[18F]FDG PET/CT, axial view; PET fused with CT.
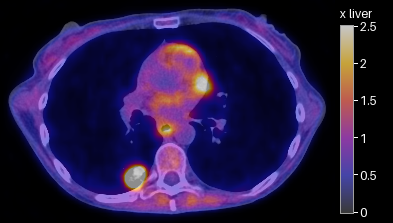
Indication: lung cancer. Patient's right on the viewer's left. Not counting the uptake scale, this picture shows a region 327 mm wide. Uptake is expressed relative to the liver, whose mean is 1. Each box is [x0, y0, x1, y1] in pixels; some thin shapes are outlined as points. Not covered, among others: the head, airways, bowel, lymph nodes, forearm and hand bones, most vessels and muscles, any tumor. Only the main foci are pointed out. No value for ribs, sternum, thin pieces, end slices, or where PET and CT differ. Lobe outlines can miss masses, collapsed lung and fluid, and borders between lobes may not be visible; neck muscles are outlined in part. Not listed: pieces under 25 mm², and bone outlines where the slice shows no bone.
Chest.
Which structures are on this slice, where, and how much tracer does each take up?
Outlined structures:
Left lower lobe: [188, 110, 297, 190]; mean uptake 0.3 times the liver's
Right lower lobe: [60, 117, 161, 193]; mean uptake 0.3 times the liver's
Left upper lobe: [167, 23, 295, 118]; mean uptake 0.3 times the liver's
Right upper lobe: [44, 30, 169, 159]; mean uptake 0.2 times the liver's
Left atrium: [154, 94, 192, 118]; mean uptake 1.2 times the liver's
Aorta: [147, 63, 178, 90] and [174, 123, 195, 144]; mean uptake 0.8 times the liver's
Junction of the right ventricular outflow tract and the main pulmonary artery: [171, 45, 199, 78]; mean uptake 1.4 times the liver's
Pulmonary artery: [124, 104, 136, 113]
Left deep back muscles: [177, 194, 216, 210]; mean uptake 1.2 times the liver's away from the focus
Right deep back muscles: [136, 194, 167, 210]
Sternum: [153, 17, 180, 28]
Vertebrae (parts of two levels): [141, 143, 203, 198] and [170, 199, 175, 209]; mean uptake 1.1 times the liver's
Right ribs: [48, 60, 64, 79] and [39, 94, 47, 109] and [40, 125, 49, 145] and [54, 160, 70, 182] and [148, 172, 155, 181] and [96, 187, 142, 201]
Left ribs: [248, 31, 273, 52] and [287, 73, 297, 89] and [296, 105, 303, 121] and [288, 136, 298, 158] and [242, 173, 275, 195]
A focus of increased uptake lies in the right lung field, in or next to the right lower lobe, at [123, 164, 147, 190]; peak above 2.5 times the liver's mean, the top of the scale. A focus of increased uptake lies in the chest, near the midline, next to the right lower lobe and the aorta, at [157, 129, 170, 136]; peak uptake 2.4 times the liver's mean. A focus of increased uptake lies in the right deep back muscles, at [159, 196, 167, 203]; peak uptake 1.5 times the liver's mean. Focal uptake in the left deep back muscles, at [205, 199, 213, 201]: peak uptake 1.4 times the liver's mean.